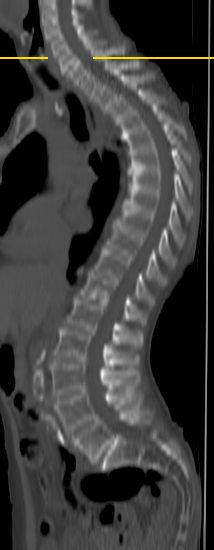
Sagittal CT along the spine; the yellow line, broken over the vertebra, marks the level of the next picture.
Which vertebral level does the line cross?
Level: C6.
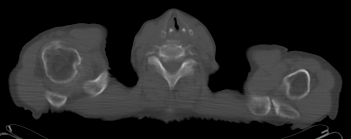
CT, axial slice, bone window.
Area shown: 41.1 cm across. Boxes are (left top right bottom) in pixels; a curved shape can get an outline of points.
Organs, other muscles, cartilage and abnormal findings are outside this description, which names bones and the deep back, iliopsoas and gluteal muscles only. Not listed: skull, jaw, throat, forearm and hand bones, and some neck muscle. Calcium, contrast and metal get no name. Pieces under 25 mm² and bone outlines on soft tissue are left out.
C6 vertebra: (147 44 193 59). Part of C7 at outline 151,57 157,58 170,76 173,76 187,60 191,59 196,64 192,66 190,73 181,76 169,90 167,80 156,66 149,62. The left clavicle is at (251 96 271 112). Right clavicle: (80 73 105 96). Left humerus at (284 69 310 99). Right humerus: (41 42 80 83). Left scapula: (271 97 296 117). Right scapula: (46 91 66 105). Left deep back muscles (part): (177 81 195 104). Right deep back muscles (part) at (144 75 165 102).